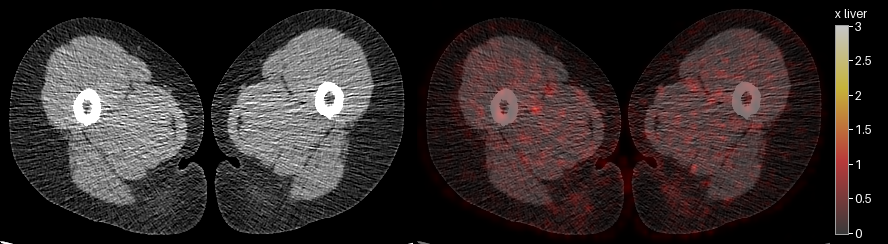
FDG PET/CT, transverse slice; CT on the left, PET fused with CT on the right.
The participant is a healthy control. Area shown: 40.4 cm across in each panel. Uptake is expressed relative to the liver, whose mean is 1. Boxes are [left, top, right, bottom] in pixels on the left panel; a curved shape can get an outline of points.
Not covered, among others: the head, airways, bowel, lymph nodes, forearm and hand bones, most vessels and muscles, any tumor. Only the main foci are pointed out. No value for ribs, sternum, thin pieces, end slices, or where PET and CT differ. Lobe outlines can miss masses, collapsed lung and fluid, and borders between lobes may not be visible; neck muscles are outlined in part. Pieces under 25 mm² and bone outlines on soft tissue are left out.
Level of the upper thighs, below the pelvic bones.
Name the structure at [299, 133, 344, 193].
Left gluteus maximus, mean uptake 0.2 times the liver's.
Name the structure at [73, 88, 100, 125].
Right femur, mean uptake 0.3 times the liver's.
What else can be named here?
Left femur: [315, 81, 343, 118]; mean uptake 0.3 times the liver's
Right gluteus maximus: [72, 143, 128, 199]; mean uptake 0.2 times the liver's